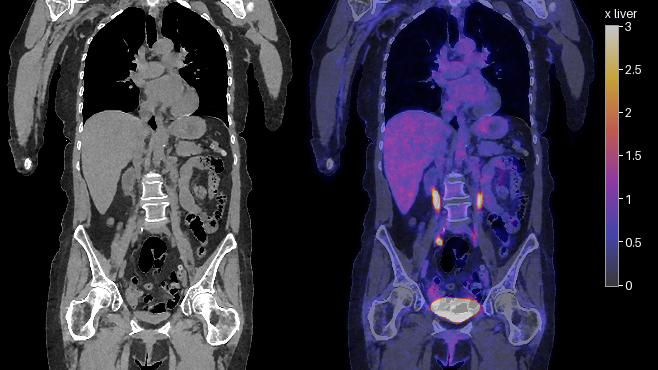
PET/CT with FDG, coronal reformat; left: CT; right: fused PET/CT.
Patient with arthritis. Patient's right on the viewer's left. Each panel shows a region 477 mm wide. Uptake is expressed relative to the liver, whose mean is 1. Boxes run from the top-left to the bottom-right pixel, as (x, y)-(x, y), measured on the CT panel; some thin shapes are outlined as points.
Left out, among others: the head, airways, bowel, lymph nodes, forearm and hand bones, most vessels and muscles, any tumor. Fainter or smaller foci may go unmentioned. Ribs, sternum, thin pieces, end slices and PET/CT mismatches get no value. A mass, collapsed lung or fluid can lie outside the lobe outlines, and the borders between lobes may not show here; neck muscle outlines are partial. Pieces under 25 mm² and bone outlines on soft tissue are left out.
The plane lies in the middle of the trunk.
Structures:
- Bladder: (133, 310)-(169, 323); peak above the display maximum of 3 x liver
- Liver: (81, 109)-(139, 213) and (145, 126)-(148, 134); here 1.0 times the whole liver's mean
- Lower lobe of the left lung: (194, 84)-(227, 123); about 0.1 x liver
- Lower lobe of the right lung: (82, 89)-(137, 120) and (149, 117)-(155, 126); about 0.1 x liver
- Middle lobe of the right lung: (84, 74)-(138, 96); about 0.2 x liver
- Upper lobe of the left lung: (162, 2)-(227, 96); about 0.1 x liver
- Upper lobe of the right lung: (84, 6)-(143, 79); about 0.1 x liver
- Pancreas: (176, 140)-(202, 155); about 0.7 x liver
- Stomach with its contents: (170, 115)-(205, 138); about 0.8 x liver
- Heart muscle: outline (186, 87) (191, 87) (196, 91) (199, 99) (197, 108) (193, 113) (185, 116) (173, 115) (169, 110) (171, 106) (175, 110) (184, 111) (188, 110) (192, 105) (192, 96) (184, 90); about 0.4 x liver
- Left atrium: (145, 76)-(181, 105); about 0.8 x liver
- Right atrium: (141, 99)-(154, 110)
- Left ventricle: (172, 91)-(191, 110); about 0.7 x liver
- Aorta: (152, 126)-(167, 166) and (154, 39)-(172, 51); about 0.9 x liver
- Left iliac artery: (162, 226)-(170, 236)
- Left external iliac artery: (183, 269)-(185, 274)
- Right iliac artery: (131, 227)-(141, 241)
- Right external iliac artery: (121, 261)-(125, 266)
- Left iliac vein: (148, 225)-(163, 233)
- Left external iliac vein: (181, 275)-(186, 285)
- Right iliac vein: (136, 215)-(143, 229)
- Right external iliac vein: (118, 267)-(123, 278)
- IVC: outline (140, 105) (145, 110) (153, 111) (145, 122) (138, 178) (135, 173) (132, 149) (140, 133); about 0.7 x liver
- Pulmonary artery: (140, 54)-(177, 76); about 0.8 x liver
- Left gluteus medius: (223, 250)-(237, 303); about 0.2 x liver
- Right gluteus medius: (65, 242)-(80, 296); about 0.2 x liver
- Left gluteus minimus: (215, 259)-(226, 304); about 0.3 x liver
- Right gluteus minimus: (75, 246)-(88, 294); about 0.2 x liver
- Left iliopsoas muscle: outline (168, 189) (175, 197) (179, 229) (189, 246) (193, 266) (198, 267) (203, 264) (220, 244) (210, 264) (193, 284) (191, 284) (188, 272) (183, 265) (180, 247) (173, 233) (170, 213) (171, 196) (168, 193); about 0.3 x liver
- Right iliopsoas muscle: outline (133, 212) (135, 218) (133, 219) (132, 230) (128, 234) (125, 248) (114, 272) (114, 278) (110, 280) (106, 278) (91, 245) (106, 259) (109, 259) (115, 237) (122, 237) (126, 233) (128, 220); about 0.2 x liver
- Left iliac bone and acetabulum: outline (229, 232) (232, 234) (235, 245) (218, 262) (212, 284) (214, 290) (210, 294) (198, 294) (190, 302) (190, 313) (183, 313) (180, 304) (184, 295) (189, 287) (205, 274); about 0.4 x liver
- Left pubis: (156, 321)-(169, 335)
- Right iliac bone and acetabulum: outline (79, 224) (83, 227) (85, 238) (99, 262) (101, 270) (109, 280) (113, 281) (121, 297) (123, 305) (120, 305) (117, 309) (112, 309) (109, 296) (104, 290) (93, 289) (91, 285) (92, 271) (88, 256) (84, 246) (73, 235); about 0.4 x liver
- Right pubis: (130, 319)-(141, 333)
- Left femur: (192, 292)-(239, 344); about 0.2 x liver
- Right femur: (65, 287)-(110, 339); about 0.2 x liver
- Left humerus: (245, 1)-(252, 9)
- Right humerus: (46, 0)-(69, 20) and (24, 159)-(30, 166); about 0.2 x liver
- Left scapula: (221, 0)-(246, 16); about 0.5 x liver
- Right scapula: (68, 0)-(86, 11)
- Vertebrae (parts of four levels): (147, 0)-(157, 3) and (146, 172)-(157, 175) and (140, 181)-(164, 199) and (142, 201)-(168, 219); about 0.8 x liver
- Right ribs: (111, 10)-(121, 19) and (98, 24)-(103, 29) and (87, 39)-(91, 43) and (82, 54)-(85, 60) and (80, 72)-(83, 79) and (79, 87)-(83, 95) and (79, 102)-(81, 113) and (79, 124)-(81, 131) and (77, 141)-(79, 149) and (76, 162)-(78, 169)
- Left ribs: (176, 0)-(190, 8) and (201, 14)-(208, 19) and (217, 30)-(221, 35) and (223, 45)-(227, 50) and (227, 61)-(230, 68) and (227, 77)-(230, 85) and (227, 94)-(229, 104) and (227, 116)-(230, 124) and (231, 136)-(233, 143) and (234, 155)-(236, 164)
On PET there is increased uptake at (128, 297)-(177, 321), in or next to the bladder (peak above the display maximum of 3 x liver). The bladder's area of uptake on PET is larger than its outline on the CT.
Further areas of uptake in the abdomen or pelvis: (130, 189)-(137, 209), (175, 192)-(179, 201) and (134, 237)-(139, 244); brightest of these: peak above the display maximum of 3 x liver.